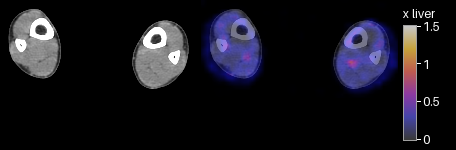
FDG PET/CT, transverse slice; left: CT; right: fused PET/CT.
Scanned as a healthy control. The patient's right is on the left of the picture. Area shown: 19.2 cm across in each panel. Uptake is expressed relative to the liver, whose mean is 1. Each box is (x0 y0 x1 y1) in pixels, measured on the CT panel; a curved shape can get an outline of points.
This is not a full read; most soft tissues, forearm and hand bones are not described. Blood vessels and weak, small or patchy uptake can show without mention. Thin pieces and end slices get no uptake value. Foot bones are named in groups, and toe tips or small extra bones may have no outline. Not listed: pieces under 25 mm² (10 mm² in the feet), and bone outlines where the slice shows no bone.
Lower legs.
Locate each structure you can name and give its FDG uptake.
| Structure | Location | Uptake |
|---|---|---|
| left fibula | (168 50 179 63) | - |
| right fibula | (15 39 26 51) | - |
| left tibia | (143 27 166 48) | mean uptake 0.2 times the liver's |
| right tibia | (30 18 53 40) | mean uptake 0.1 times the liver's |